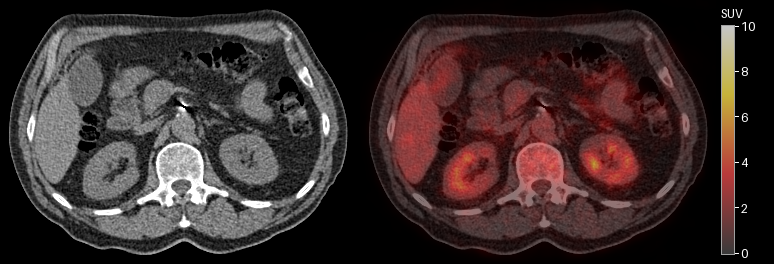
PET/CT with FDG, axial slice; left: CT; right: fused PET/CT.
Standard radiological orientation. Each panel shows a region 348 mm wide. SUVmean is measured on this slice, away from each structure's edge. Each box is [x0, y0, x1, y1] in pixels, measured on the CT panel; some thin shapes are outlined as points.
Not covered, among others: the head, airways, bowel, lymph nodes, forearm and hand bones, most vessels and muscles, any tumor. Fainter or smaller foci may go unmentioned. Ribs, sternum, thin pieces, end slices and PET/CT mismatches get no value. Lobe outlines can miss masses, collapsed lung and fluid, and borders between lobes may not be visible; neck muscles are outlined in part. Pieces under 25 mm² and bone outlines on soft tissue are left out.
Abdomen.
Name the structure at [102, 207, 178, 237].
Right deep back muscles, SUVmean 0.7.
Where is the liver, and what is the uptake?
At [34, 76, 82, 183]; SUVmean 2.3.
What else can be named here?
Stomach: [122, 67, 151, 86]
Aorta: [171, 113, 195, 140]; SUVmean 1.9
Portal and splenic vein: [165, 87, 187, 100]
Vertebrae (parts of two levels): [137, 142, 227, 204] and [191, 196, 198, 203] and [180, 218, 188, 226]; SUVmean 2.7
Left ribs: [299, 67, 312, 86] and [322, 113, 328, 133] and [297, 181, 313, 197] and [243, 201, 272, 207]
Right psoas: [148, 171, 155, 184]
Gallbladder: [68, 59, 102, 106]; SUVmean 1.9
Left kidney: [219, 134, 278, 184]; SUVmean 3.1
Right ribs: [28, 114, 34, 138] and [52, 193, 70, 207] and [94, 210, 119, 214]
Right kidney: [83, 142, 138, 200]; SUVmean 3.1
Left adrenal gland: [205, 119, 222, 126]
Pancreas: [142, 79, 175, 113]; SUVmean 1.6
Inferior vena cava: [134, 121, 155, 133]
Left deep back muscles: [192, 198, 265, 235]; SUVmean 0.8
Increased uptake in or close to the left kidney lies at [229, 157, 239, 170], [249, 145, 255, 152] and [265, 156, 269, 166]; brightest of these: peak SUV 6.3 in this picture. On PET there is increased uptake at [94, 167, 105, 189] and [103, 154, 111, 162], in or next to the right kidney (highest among them: peak SUV 4.9 in this picture).